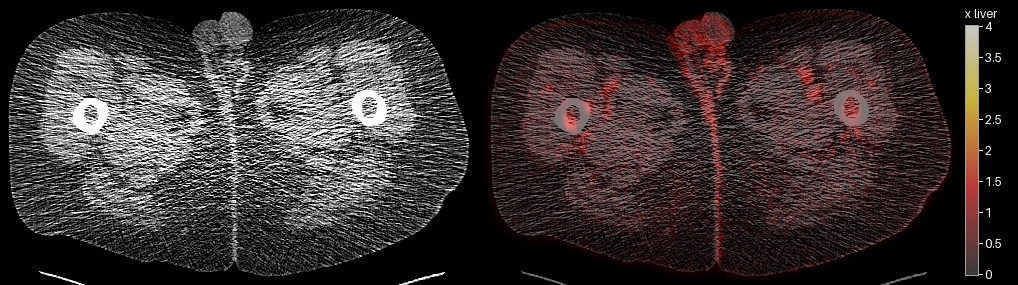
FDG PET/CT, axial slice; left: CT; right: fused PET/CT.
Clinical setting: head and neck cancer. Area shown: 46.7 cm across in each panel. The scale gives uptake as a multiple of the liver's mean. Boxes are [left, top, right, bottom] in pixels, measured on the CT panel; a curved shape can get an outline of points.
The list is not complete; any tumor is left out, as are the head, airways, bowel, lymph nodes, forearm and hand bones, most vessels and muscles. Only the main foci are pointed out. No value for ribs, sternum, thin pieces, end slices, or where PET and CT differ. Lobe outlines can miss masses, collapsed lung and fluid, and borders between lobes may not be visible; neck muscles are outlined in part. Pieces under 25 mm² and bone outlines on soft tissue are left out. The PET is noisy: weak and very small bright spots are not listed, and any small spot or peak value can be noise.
Upper thighs.
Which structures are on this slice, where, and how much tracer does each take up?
Structures:
Left gluteus maximus: [294, 147, 385, 225]; mean uptake 0.3 times the liver's
Right gluteus maximus: [92, 180, 146, 214]; mean uptake 0.2 times the liver's
Left femur: [351, 89, 387, 126]; mean uptake 0.5 times the liver's
Right femur: [72, 97, 108, 134]; mean uptake 0.5 times the liver's